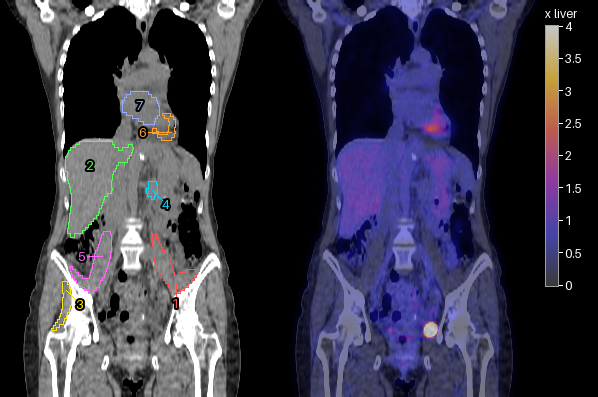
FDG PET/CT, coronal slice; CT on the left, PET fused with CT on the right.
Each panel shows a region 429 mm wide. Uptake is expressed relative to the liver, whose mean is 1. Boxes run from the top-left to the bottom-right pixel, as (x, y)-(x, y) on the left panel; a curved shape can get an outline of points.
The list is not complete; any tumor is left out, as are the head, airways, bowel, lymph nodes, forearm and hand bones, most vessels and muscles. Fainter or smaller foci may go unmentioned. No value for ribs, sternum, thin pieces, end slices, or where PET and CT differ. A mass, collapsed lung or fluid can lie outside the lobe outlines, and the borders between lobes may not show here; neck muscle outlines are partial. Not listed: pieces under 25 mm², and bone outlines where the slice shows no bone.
The plane lies in the middle of the trunk.
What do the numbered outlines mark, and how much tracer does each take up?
1: left iliopsoas, mean uptake 0.3 times the liver's
2: liver, here 1.0 times the whole liver's mean
3: right gluteus minimus, mean uptake 0.4 times the liver's
4: pancreas, mean uptake 0.7 times the liver's
5: right iliopsoas, mean uptake 0.4 times the liver's
6: myocardium, peak uptake 2.3 times the liver's mean
7: left atrium, mean uptake 0.7 times the liver's
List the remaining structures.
Left lower lobe: (175, 103)-(206, 171); mean uptake 0.2 times the liver's
Right lower lobe: (64, 88)-(120, 155); mean uptake 0.2 times the liver's
Right middle lobe: (64, 78)-(116, 99)
Left upper lobe: (149, 9)-(211, 115); mean uptake 0.2 times the liver's
Right upper lobe: (64, 6)-(134, 83); mean uptake 0.2 times the liver's
Spleen: (178, 150)-(202, 187); mean uptake 0.6 times the liver's
Stomach: (149, 147)-(178, 190); mean uptake 1.0 times the liver's
Right atrium: (122, 119)-(128, 124)
Left ventricle: (153, 116)-(168, 133)
Aorta: (126, 147)-(144, 215) and (141, 50)-(157, 62); mean uptake 0.8 times the liver's
Left iliac artery: (148, 244)-(160, 277)
Right iliac artery: (100, 272)-(108, 290)
Left iliac vein: (141, 247)-(149, 262) and (160, 288)-(168, 302)
Right iliac vein: (108, 247)-(119, 274) and (98, 288)-(104, 302)
Inferior vena cava: (112, 163)-(126, 218) and (113, 122)-(131, 149); mean uptake 0.7 times the liver's
Pulmonary artery: (117, 66)-(164, 87); mean uptake 0.7 times the liver's
Left gluteus medius: (206, 269)-(224, 330); mean uptake 0.3 times the liver's
Right gluteus medius: (39, 263)-(60, 337); mean uptake 0.3 times the liver's
Left gluteus minimus: (196, 284)-(211, 330); mean uptake 0.4 times the liver's
Left ilium and acetabulum: outline (210, 253) (214, 253) (218, 259) (219, 268) (216, 265) (211, 268) (198, 284) (193, 306) (197, 316) (197, 324) (193, 324) (192, 321) (183, 321) (178, 327) (170, 327) (170, 340) (169, 343) (165, 343) (168, 322) (173, 312) (174, 297) (184, 291) (185, 288) (188, 288) (189, 284) (193, 283); mean uptake 0.5 times the liver's
Left inferior pubic (ischiopubic) ramus: (150, 356)-(158, 368)
Right ilium and acetabulum: outline (53, 250) (56, 250) (61, 258) (64, 259) (66, 268) (73, 280) (79, 284) (83, 291) (87, 291) (90, 294) (91, 312) (96, 325) (98, 340) (93, 340) (93, 331) (89, 330) (82, 321) (67, 321) (67, 316) (70, 315) (72, 308) (72, 291) (67, 278) (59, 266) (56, 265) (54, 259) (51, 258); mean uptake 0.5 times the liver's
Right inferior pubic (ischiopubic) ramus: (101, 356)-(108, 368)
Left clavicle: (181, 3)-(187, 8)
Right clavicle: (86, 9)-(93, 15)
Left femur: (174, 319)-(221, 396); mean uptake 0.2 times the liver's
Right femur: (45, 319)-(88, 396); mean uptake 0.3 times the liver's
Left humerus: (217, 0)-(234, 18); mean uptake 0.2 times the liver's
Right humerus: (36, 0)-(53, 21)
Vertebrae (parts of five levels): (129, 0)-(148, 12) and (135, 13)-(144, 18) and (130, 219)-(133, 221) and (122, 225)-(140, 243) and (121, 247)-(142, 268); mean uptake 0.6 times the liver's
Right ribs: (93, 13)-(103, 21) and (73, 28)-(78, 33) and (64, 41)-(69, 49) and (61, 56)-(65, 65) and (58, 72)-(62, 80) and (59, 88)-(62, 96) and (61, 103)-(63, 118) and (62, 134)-(64, 149) and (60, 169)-(64, 180)
Left ribs: (152, 0)-(157, 2) and (174, 9)-(183, 18) and (199, 25)-(205, 30) and (206, 38)-(211, 46) and (209, 50)-(214, 62) and (212, 66)-(215, 77) and (210, 84)-(214, 93) and (207, 103)-(211, 115) and (205, 131)-(208, 146) and (205, 166)-(208, 174)
There is also increased uptake at (151, 322)-(165, 337) (peak over 4 x liver, where the scale ends).